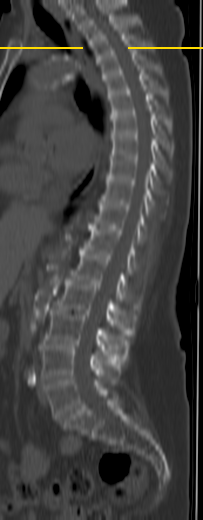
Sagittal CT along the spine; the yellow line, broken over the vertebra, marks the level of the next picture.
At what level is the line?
The slice is at T3.
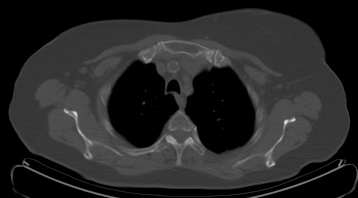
Transverse CT slice, bone window.
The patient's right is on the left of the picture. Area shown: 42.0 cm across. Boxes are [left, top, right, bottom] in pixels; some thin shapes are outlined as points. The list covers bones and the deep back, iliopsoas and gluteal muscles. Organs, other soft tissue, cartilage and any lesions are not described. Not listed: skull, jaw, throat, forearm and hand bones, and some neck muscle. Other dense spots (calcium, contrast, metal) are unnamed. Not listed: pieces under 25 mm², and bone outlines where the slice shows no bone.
The T3 vertebra is at [169, 112, 192, 131] and [167, 139, 187, 165]. The part of T4 is at [185, 137, 203, 154] and [157, 144, 165, 151] and [167, 136, 173, 139]. Left 1st rib: [214, 51, 228, 66]. The left 2nd rib is at [248, 86, 257, 103]. Left 3rd rib at [256, 110, 261, 122]. Left 4th rib at [193, 128, 203, 148] and [252, 128, 261, 143]. Right 1st rib: [139, 50, 153, 63]. Right 2nd rib at [101, 87, 108, 104]. The right 3rd rib is at [104, 120, 113, 135]. Right 4th rib: [126, 145, 157, 154]. Sternum at [161, 40, 207, 57]. Left scapula at outline 293,117 294,120 285,126 281,140 272,150 274,160 272,166 267,167 264,162 265,158 261,156 249,158 239,165 239,161 253,154 266,152 282,134 284,120. Right scapula at outline 65,108 77,112 78,126 86,137 90,139 92,137 119,153 95,145 89,150 93,154 92,158 86,158 83,152 86,148 85,142 77,130 75,120 64,111. The left deep back muscles are at [183, 148, 202, 163]. Right deep back muscles at [154, 145, 175, 162].